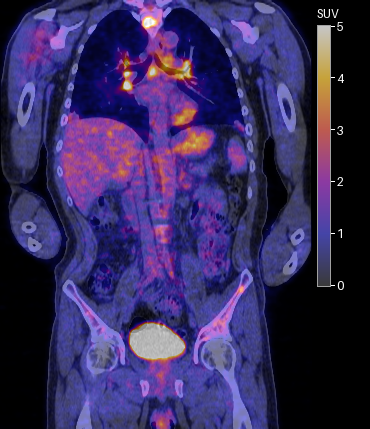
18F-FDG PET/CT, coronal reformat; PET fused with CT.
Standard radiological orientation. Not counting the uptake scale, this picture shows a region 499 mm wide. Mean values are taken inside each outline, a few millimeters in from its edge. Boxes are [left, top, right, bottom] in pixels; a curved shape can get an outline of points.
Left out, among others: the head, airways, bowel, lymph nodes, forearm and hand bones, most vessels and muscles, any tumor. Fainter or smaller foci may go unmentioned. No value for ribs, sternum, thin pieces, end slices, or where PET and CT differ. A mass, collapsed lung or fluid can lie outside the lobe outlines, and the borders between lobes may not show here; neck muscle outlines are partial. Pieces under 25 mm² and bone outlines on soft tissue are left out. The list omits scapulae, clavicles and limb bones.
The plane lies in the middle of the trunk.
[{"structure": "left adrenal gland", "location": "[179, 167, 190, 188]"}, {"structure": "right adrenal gland", "location": "[140, 154, 142, 169]"}, {"structure": "gallbladder", "location": "[108, 185, 112, 186]"}, {"structure": "liver", "location": "[61, 118, 140, 216]", "uptake": "SUVmean about 2.1"}, {"structure": "left lower lobe", "location": "outline 195,99 201,101 214,118 232,116 242,120 242,123 233,123 232,125 229,123 205,123 204,125 188,126 171,134 173,127 187,126 193,121 195,114 200,110", "uptake": "SUVmean about 0.7, well below the liver"}, {"structure": "right lower lobe", "location": "[74, 94, 148, 140]", "uptake": "SUVmean about 0.8, well below the liver"}, {"structure": "right middle lobe", "location": "[70, 81, 128, 111]", "uptake": "SUVmean about 0.9, below the liver"}, {"structure": "left upper lobe", "location": "[164, 9, 242, 119]", "uptake": "SUVmean about 0.7, well below the liver"}, {"structure": "right upper lobe", "location": "[74, 11, 146, 87]", "uptake": "SUVmean about 0.6, well below the liver"}, {"structure": "pancreas", "location": "[190, 161, 212, 175]", "uptake": "SUVmean about 1.1, below the liver"}, {"structure": "spleen", "location": "[227, 137, 246, 171]", "uptake": "SUVmean about 1.7, below the liver"}, {"structure": "stomach", "location": "[172, 127, 213, 158]", "uptake": "SUVmean about 2.9; in or next to it: peak SUV 4.5 in this picture"}, {"structure": "myocardium", "location": "[173, 99, 195, 123]", "uptake": "SUVmean about 3.0, above the liver"}, {"structure": "left atrium", "location": "[140, 84, 164, 104]", "uptake": "SUVmean about 1.8, similar to the liver"}, {"structure": "aorta", "location": "[152, 99, 174, 213] and [163, 32, 178, 48]", "uptake": "SUVmean about 1.9, similar to the liver"}, {"structure": "left iliac or femoral artery", "location": "[165, 260, 174, 278] and [183, 290, 189, 304]"}, {"structure": "right iliac or femoral artery", "location": "outline 153,272 156,272 154,278 142,288 142,291 138,297 135,298 131,308 129,308 129,302 136,290 141,286 141,283 147,275 150,275 and [157, 264, 160, 267]"}, {"structure": "left iliac or femoral vein", "location": "[157, 268, 165, 280] and [188, 313, 195, 327]"}, {"structure": "right iliac or femoral vein", "location": "[144, 264, 153, 274] and [122, 309, 131, 323]"}, {"structure": "inferior vena cava", "location": "[133, 165, 156, 261]", "uptake": "SUVmean about 1.3, below the liver"}, {"structure": "pulmonary artery", "location": "[169, 62, 184, 68]"}, {"structure": "left gluteus medius", "location": "[244, 285, 258, 347]", "uptake": "SUVmean about 0.7"}, {"structure": "right gluteus medius", "location": "[56, 303, 72, 361]", "uptake": "SUVmean about 0.8"}, {"structure": "left gluteus minimus", "location": "[232, 296, 246, 351]", "uptake": "SUVmean about 0.9"}, {"structure": "right gluteus minimus", "location": "[68, 300, 85, 355]", "uptake": "SUVmean about 0.8"}, {"structure": "left iliopsoas", "location": "[182, 253, 239, 325]", "uptake": "SUVmean about 0.7"}, {"structure": "right iliopsoas", "location": "outline 130,266 137,268 137,282 121,315 118,327 112,329 83,301 82,294 96,303 111,302 122,274 and [93, 384, 98, 394]", "uptake": "SUVmean about 0.7"}, {"structure": "left hip bone", "location": "outline 244,268 251,275 251,280 248,286 243,288 231,311 227,324 231,338 227,342 212,340 203,349 200,347 196,352 196,362 194,362 193,354 197,335 235,295 and [174, 378, 182, 396]", "uptake": "SUVmean about 1.8"}, {"structure": "right hip bone", "location": "outline 66,279 72,281 76,293 96,316 108,328 118,333 125,352 123,364 115,347 113,349 105,344 94,344 91,340 91,330 79,305 63,291 63,283 and [140, 380, 148, 396]", "uptake": "SUVmean about 1.2"}, {"structure": "vertebrae (parts of four levels)", "location": "[122, 0, 142, 6] and [155, 0, 170, 6] and [141, 9, 148, 12] and [141, 9, 161, 29] and [146, 28, 157, 38] and [155, 225, 167, 241]", "uptake": "SUVmean about 1.7 outside the focus"}, {"structure": "right ribs", "location": "[132, 13, 139, 20] and [88, 26, 95, 33] and [79, 45, 82, 51] and [72, 64, 76, 74] and [68, 82, 72, 89] and [65, 99, 70, 108] and [61, 114, 67, 125] and [56, 139, 61, 151] and [57, 167, 61, 175] and [68, 197, 71, 205]"}, {"structure": "left ribs", "location": "[163, 7, 169, 16] and [210, 28, 218, 36] and [225, 49, 231, 55] and [232, 69, 237, 78] and [237, 88, 242, 96] and [242, 107, 246, 115] and [246, 124, 251, 134] and [247, 141, 251, 151] and [250, 159, 254, 169] and [247, 187, 250, 198]"}]
A focus of increased uptake lies in the spine, at [143, 17, 154, 27]; peak over SUV 5, where the scale ends. There is a focus of increased uptake in the chest, right of the midline, next to the right middle lobe and the right upper lobe (peak over SUV 5, where the scale ends), at [121, 69, 132, 91]. Increased uptake in the chest, left of the midline, next to the left upper lobe and the pulmonary artery covers [147, 52, 191, 80] (peak over SUV 5, where the scale ends). Focal uptake in the chest, right of the midline, next to the right upper lobe, at [122, 58, 129, 66]: peak SUV 4.7 in this picture.
There is also increased uptake at [129, 322, 184, 359] (peak over SUV 5, where the scale ends).